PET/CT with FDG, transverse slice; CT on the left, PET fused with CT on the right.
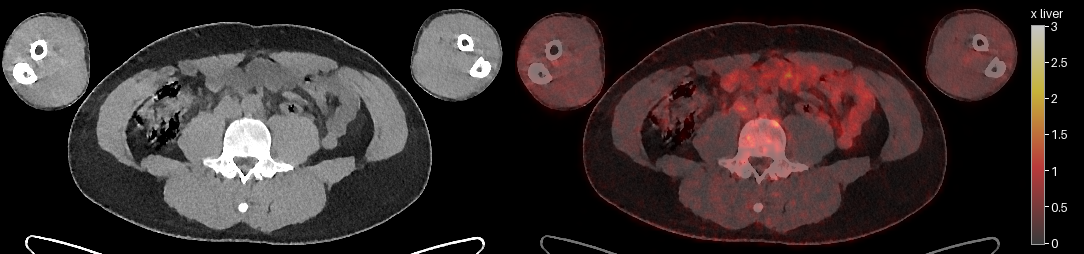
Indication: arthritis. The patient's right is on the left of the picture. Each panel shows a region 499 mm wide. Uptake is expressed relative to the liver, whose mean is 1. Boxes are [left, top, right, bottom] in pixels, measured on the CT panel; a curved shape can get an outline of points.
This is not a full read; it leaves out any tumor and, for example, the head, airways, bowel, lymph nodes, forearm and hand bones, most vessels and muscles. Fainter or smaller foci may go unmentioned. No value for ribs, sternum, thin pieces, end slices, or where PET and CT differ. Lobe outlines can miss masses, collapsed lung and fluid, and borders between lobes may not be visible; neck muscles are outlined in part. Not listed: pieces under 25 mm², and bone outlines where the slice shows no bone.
The slice passes through the abdomen.
Inferior vena cava, [219, 100, 238, 116], mean uptake 1.0 times the liver's. Left deep back muscles, [249, 172, 322, 228], mean uptake 0.2 times the liver's. Right deep back muscles [167, 169, 237, 225]: mean uptake 0.3 times the liver's. Left psoas, [269, 115, 316, 162], mean uptake 0.2 times the liver's. Right psoas, [180, 112, 223, 157], mean uptake 0.2 times the liver's. Vertebra [204, 119, 291, 184]: mean uptake 0.7 times the liver's.